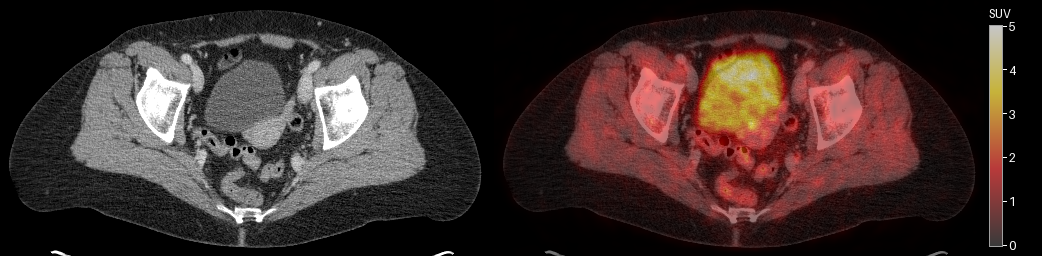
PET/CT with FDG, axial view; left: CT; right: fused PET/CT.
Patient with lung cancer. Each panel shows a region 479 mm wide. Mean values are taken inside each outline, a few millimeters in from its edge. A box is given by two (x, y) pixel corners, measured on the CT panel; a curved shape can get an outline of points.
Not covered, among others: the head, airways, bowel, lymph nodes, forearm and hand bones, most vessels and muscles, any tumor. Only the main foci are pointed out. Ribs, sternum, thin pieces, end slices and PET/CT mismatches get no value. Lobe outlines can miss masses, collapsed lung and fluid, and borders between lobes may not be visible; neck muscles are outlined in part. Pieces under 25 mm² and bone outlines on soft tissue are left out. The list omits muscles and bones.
Pelvis.
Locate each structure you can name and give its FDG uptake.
Bladder (205, 60)-(284, 130): SUV up to 5.0 here. Left external iliac or femoral artery at (309, 60)-(320, 70). The right external iliac or femoral artery is at (181, 54)-(191, 63). The left external iliac or femoral vein is at (298, 70)-(311, 101), mean SUV 1.1. Right external iliac or femoral vein: (191, 64)-(203, 91).
On PET there is increased uptake at (223, 60)-(266, 85), (268, 58)-(275, 68) and (268, 89)-(277, 98), in or next to the bladder (brightest of these: peak above the display maximum of SUV 5).